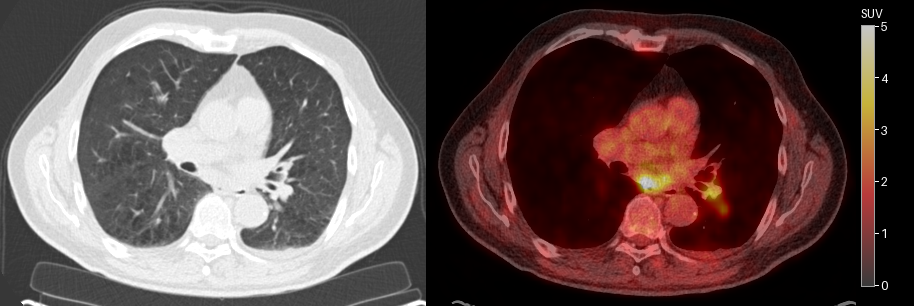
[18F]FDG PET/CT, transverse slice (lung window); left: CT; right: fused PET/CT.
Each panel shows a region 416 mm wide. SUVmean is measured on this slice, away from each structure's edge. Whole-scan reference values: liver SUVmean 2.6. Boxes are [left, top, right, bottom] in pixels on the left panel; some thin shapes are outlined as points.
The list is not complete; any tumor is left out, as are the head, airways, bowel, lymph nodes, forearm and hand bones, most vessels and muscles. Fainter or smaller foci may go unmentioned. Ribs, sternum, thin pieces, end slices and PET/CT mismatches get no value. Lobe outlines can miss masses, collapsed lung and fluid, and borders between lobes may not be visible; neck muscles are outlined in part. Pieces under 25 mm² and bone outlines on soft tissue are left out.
Chest.
On this slice:
Left lower lobe: [241, 174, 346, 250]; SUVmean about 0.7, well below the liver
Right lower lobe: [87, 163, 212, 247]; SUVmean about 0.6, well below the liver
Left upper lobe: [238, 46, 350, 187]; SUVmean about 0.4, well below the liver
Right upper lobe: [77, 40, 237, 196]; SUVmean about 0.4, well below the liver
Aorta: [199, 103, 235, 139] and [234, 194, 266, 227]; SUVmean about 1.9, below the liver
Pulmonary artery: [236, 98, 267, 134] and [174, 143, 221, 162]; SUVmean about 1.9, below the liver
Left deep back muscles: [213, 257, 258, 281]; SUVmean about 1.3
Right deep back muscles: [154, 255, 201, 278]; SUVmean about 1.0
Left scapula: outline 378,162 382,162 382,170 374,188 373,198 347,226 348,219 364,207 372,194 374,171
Right scapula: outline 42,155 45,156 48,163 49,189 63,208 77,218 77,226 50,195 47,179 39,165 39,158
Sternum: [203, 31, 234, 51]
Vertebrae (parts of two levels): [193, 197, 232, 239] and [185, 243, 230, 261] and [204, 266, 209, 273]; SUVmean about 1.9
Right ribs: [114, 29, 156, 54] and [68, 123, 78, 161] and [74, 185, 86, 213] and [104, 240, 129, 256]
Left ribs: [293, 45, 323, 65] and [345, 98, 355, 124] and [348, 148, 355, 174] and [325, 200, 344, 241] and [230, 235, 241, 252]
A focus of increased uptake lies in the chest, near the midline, next to the right lower lobe, at [208, 175, 238, 190]; peak over SUV 5, where the scale ends.